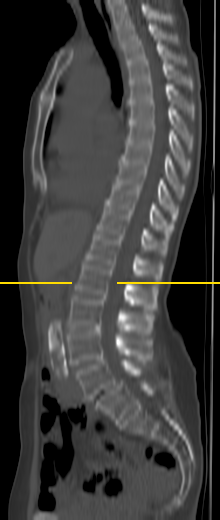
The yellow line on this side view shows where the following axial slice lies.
The line crosses the L1 vertebral body.
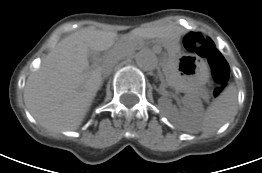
Axial CT, soft-tissue window.
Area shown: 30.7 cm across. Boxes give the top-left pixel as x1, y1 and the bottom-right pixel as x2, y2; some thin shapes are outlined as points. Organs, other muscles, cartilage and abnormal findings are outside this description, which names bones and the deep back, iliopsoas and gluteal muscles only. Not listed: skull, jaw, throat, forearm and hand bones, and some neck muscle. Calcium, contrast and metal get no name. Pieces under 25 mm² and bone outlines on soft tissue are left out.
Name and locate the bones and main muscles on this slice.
| Structure | Location |
|---|---|
| L1 vertebra | outline 127,66 141,72 144,79 144,98 158,111 148,109 146,119 137,108 131,109 140,101 133,92 123,92 118,97 119,103 127,110 121,108 114,116 109,110 97,112 112,101 115,94 114,77 |
| left 8th rib | x1=233 y1=67 x2=240 y2=77 |
| left 9th rib | x1=239 y1=91 x2=243 y2=102 |
| left 10th rib | x1=219 y1=124 x2=227 y2=132 |
| left 11th rib | x1=180 y1=134 x2=193 y2=139 |
| left 12th rib | x1=162 y1=118 x2=172 y2=126 |
| right 8th rib | x1=32 y1=60 x2=38 y2=67 |
| right 9th rib | x1=19 y1=77 x2=23 y2=86 |
| right 10th rib | x1=26 y1=111 x2=34 y2=122 |
| right 11th rib | x1=63 y1=131 x2=78 y2=136 |
| right 12th rib | x1=83 y1=122 x2=89 y2=129 |
| left deep back muscles | x1=135 y1=117 x2=175 y2=149 |
| right deep back muscles | x1=84 y1=118 x2=124 y2=146 |